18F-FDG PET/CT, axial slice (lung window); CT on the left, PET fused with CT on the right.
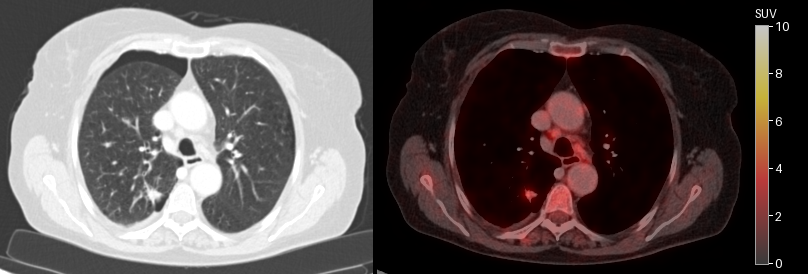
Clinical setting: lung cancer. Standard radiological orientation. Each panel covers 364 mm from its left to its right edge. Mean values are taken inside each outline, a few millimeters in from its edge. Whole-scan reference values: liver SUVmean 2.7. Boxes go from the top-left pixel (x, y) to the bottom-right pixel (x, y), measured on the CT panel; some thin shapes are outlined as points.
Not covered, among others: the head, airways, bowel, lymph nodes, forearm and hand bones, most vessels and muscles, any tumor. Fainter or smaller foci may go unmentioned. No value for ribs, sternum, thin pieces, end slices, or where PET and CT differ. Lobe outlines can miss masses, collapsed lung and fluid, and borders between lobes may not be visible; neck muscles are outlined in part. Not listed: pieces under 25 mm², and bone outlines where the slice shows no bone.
Thoracic level.
[{"structure": "lower lobe of the left lung", "location": "(201, 194) to (256, 232)", "uptake": "mean SUV 0.4, well below the liver"}, {"structure": "upper lobe of the left lung", "location": "(191, 56) to (294, 221)", "uptake": "mean SUV 0.4, well below the liver"}, {"structure": "upper lobe of the right lung", "location": "(78, 59) to (182, 226)", "uptake": "mean SUV 0.5, well below the liver"}, {"structure": "aorta", "location": "(171, 93) to (207, 130) and (191, 163) to (220, 195)", "uptake": "mean SUV 1.7, below the liver"}, {"structure": "left paraspinal muscles", "location": "(185, 231) to (211, 247)", "uptake": "mean SUV 1.1"}, {"structure": "right paraspinal muscles", "location": "(149, 231) to (174, 246)", "uptake": "mean SUV 1.2"}, {"structure": "left scapula", "location": "(269, 186) to (323, 239)"}, {"structure": "right scapula", "location": "outline (47, 175) (51, 175) (54, 179) (57, 196) (64, 201) (70, 213) (88, 229) (90, 234) (73, 220) (54, 197) (53, 191) (43, 180)"}, {"structure": "sternum", "location": "(174, 42) to (208, 56)"}, {"structure": "vertebra", "location": "(169, 185) to (196, 213) and (165, 220) to (196, 239)", "uptake": "mean SUV 3.3"}, {"structure": "right ribs", "location": "(72, 122) to (77, 164) and (80, 186) to (93, 213) and outline (165, 210) (168, 212) (167, 218) (147, 236) (142, 238) (125, 238) (121, 236) (147, 228) (159, 220)"}, {"structure": "left ribs", "location": "(245, 49) to (270, 69) and (292, 151) to (299, 182) and (258, 208) to (279, 230) and (194, 213) to (224, 239)"}]